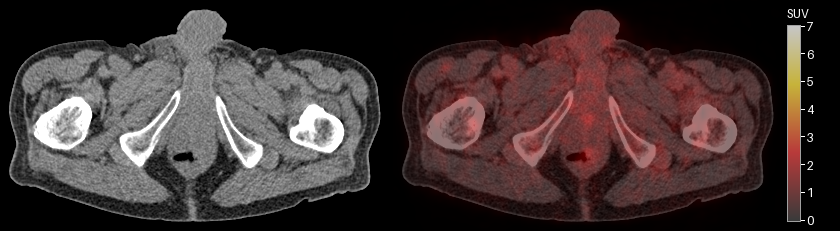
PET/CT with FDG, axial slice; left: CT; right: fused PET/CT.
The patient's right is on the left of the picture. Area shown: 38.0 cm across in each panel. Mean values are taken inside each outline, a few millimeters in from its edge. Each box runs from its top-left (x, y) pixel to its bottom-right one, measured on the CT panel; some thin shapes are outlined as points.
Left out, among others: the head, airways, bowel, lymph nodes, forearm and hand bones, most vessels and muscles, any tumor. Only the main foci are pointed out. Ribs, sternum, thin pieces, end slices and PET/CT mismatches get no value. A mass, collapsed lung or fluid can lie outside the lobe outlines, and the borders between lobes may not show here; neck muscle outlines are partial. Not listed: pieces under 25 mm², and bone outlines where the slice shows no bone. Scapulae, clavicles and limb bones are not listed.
Pelvic level.
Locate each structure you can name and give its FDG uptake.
Left gluteus maximus (215, 162) to (344, 205): SUVmean 0.5. The right gluteus maximus is at (34, 153) to (165, 201), SUVmean 0.6. Left iliopsoas at (294, 97) to (308, 107). The right iliopsoas is at (80, 79) to (100, 99), SUVmean 0.7. Left hip bone outline (217, 96) (224, 103) (234, 127) (262, 148) (259, 159) (251, 167) (243, 164) (229, 142) (215, 108): SUVmean 1.2. The right hip bone is at outline (175, 91) (179, 91) (176, 108) (157, 134) (150, 155) (142, 164) (135, 164) (121, 148) (120, 137) (153, 122), SUVmean 1.2.